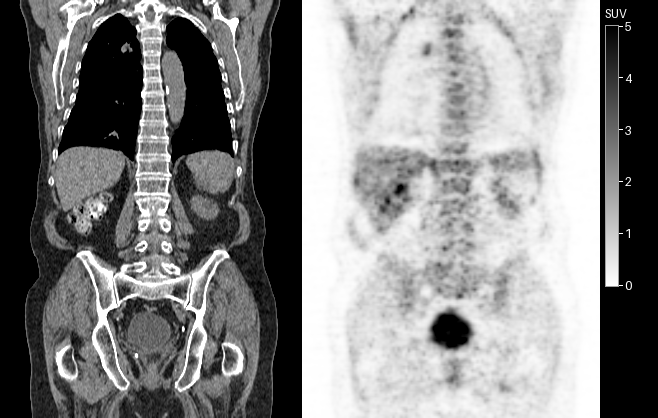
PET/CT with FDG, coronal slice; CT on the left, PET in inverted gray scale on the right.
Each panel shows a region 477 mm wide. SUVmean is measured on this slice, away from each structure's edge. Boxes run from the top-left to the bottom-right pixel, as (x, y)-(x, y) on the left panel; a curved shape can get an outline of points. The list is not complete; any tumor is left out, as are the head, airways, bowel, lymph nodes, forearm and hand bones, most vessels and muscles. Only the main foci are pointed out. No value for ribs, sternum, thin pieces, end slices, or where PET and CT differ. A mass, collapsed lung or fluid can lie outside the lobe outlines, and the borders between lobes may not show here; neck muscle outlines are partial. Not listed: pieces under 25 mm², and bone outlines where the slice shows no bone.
The plane lies in the back part of the trunk.
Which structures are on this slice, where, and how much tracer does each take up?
Urinary bladder, (126, 313)-(169, 348), peak above SUV 5, the top of the scale. Left kidney: (191, 195)-(217, 218). The liver is at (55, 146)-(124, 211), SUVmean 2.0 outside the focus. The left lower lobe is at (172, 82)-(232, 160), SUVmean 0.5. The right lower lobe is at (58, 77)-(141, 158), SUVmean 0.5. Left upper lobe, (166, 19)-(219, 87), SUVmean 0.5. Right upper lobe, (79, 15)-(141, 95), SUVmean 0.5. Spleen (186, 150)-(233, 192): SUVmean 1.4. Aorta (161, 52)-(185, 123): SUVmean 1.2. The left gluteus maximus is at (246, 336)-(254, 357). Right gluteus maximus: (46, 319)-(50, 329). The left gluteus medius is at (212, 261)-(254, 342), SUVmean 0.7. The right gluteus medius is at (46, 259)-(90, 333), SUVmean 0.7. Left psoas, (173, 193)-(190, 246), SUVmean 0.9. The right psoas is at (116, 186)-(133, 243), SUVmean 1.2. The left hip bone is at outline (214, 249) (224, 249) (227, 256) (217, 264) (205, 287) (205, 308) (200, 321) (205, 334) (205, 342) (201, 352) (199, 376) (190, 387) (183, 391) (178, 391) (175, 387) (175, 381) (184, 368) (187, 339) (196, 320) (194, 311) (186, 308) (189, 303) (189, 292) (191, 291) (191, 274) (208, 260), SUVmean 1.1. Right hip bone outline (84, 249) (85, 251) (88, 249) (91, 251) (96, 261) (113, 272) (111, 274) (111, 286) (113, 287) (116, 306) (107, 311) (105, 318) (113, 339) (117, 365) (128, 382) (123, 391) (116, 387) (114, 382) (107, 376) (101, 365) (100, 354) (93, 346) (93, 330) (98, 325) (100, 317) (96, 308) (96, 292) (92, 277) (77, 256) (79, 251): SUVmean 1.2. Sacrum (112, 270)-(190, 306): SUVmean 1.5. Left clavicle: (203, 0)-(217, 5). Right clavicle at (95, 0)-(102, 3). Left femur, (222, 341)-(242, 378), SUVmean 0.3. The right femur is at (56, 347)-(77, 380), SUVmean 0.3. Left scapula outline (218, 0) (219, 10) (223, 18) (230, 19) (235, 15) (237, 19) (233, 34) (233, 46) (237, 54) (243, 86) (243, 98) (238, 110) (236, 101) (241, 93) (238, 60) (233, 48) (233, 37) (229, 26) (217, 18) (214, 20) (213, 4): SUVmean 0.7. Right scapula, outline (68, 0) (80, 0) (81, 2) (94, 0) (95, 5) (90, 14) (78, 18) (72, 26) (61, 71) (63, 106) (57, 108) (53, 83) (53, 66) (60, 37) (64, 37) (67, 33) (67, 13) (60, 10) (60, 7), SUVmean 0.8. Vertebrae (parts of 17 levels) (135, 0)-(163, 8) and (154, 6)-(174, 20) and (129, 9)-(146, 25) and (154, 22)-(158, 23) and (140, 26)-(161, 40) and (142, 41)-(160, 53) and (144, 54)-(160, 66) and (142, 67)-(160, 80) and (140, 81)-(162, 93) and (140, 94)-(164, 108) and (140, 109)-(166, 123) and (138, 124)-(167, 140) and (137, 141)-(169, 156) and (136, 157)-(170, 175) and (134, 176)-(169, 196) and (137, 197)-(168, 215) and (138, 219)-(147, 230) and (159, 219)-(170, 231) and (134, 240)-(146, 250) and (161, 242)-(171, 252) and (121, 261)-(144, 271) and (162, 262)-(179, 273) and (145, 270)-(163, 276): SUVmean 2.2. The right ribs are at outline (121, 9) (125, 9) (126, 11) (130, 11) (131, 14) (129, 16) (127, 16) (123, 12) (121, 14) (120, 12) (116, 12) (115, 14) (112, 14) (111, 16) (109, 16) (108, 18) (106, 18) (105, 20) (101, 21) (100, 23) (98, 23) (97, 25) (95, 25) (93, 27) (93, 24) (95, 23) (95, 21) (97, 21) (100, 17) (106, 17) (107, 15) (111, 15) (112, 13) (115, 13) (116, 11) (120, 11) and (136, 24)-(138, 31) and (82, 43)-(86, 51) and (76, 62)-(80, 72) and (73, 79)-(78, 87) and (69, 94)-(75, 102) and (64, 109)-(70, 119) and (58, 126)-(63, 138) and (53, 148)-(57, 160) and (49, 176)-(52, 185). Left ribs at outline (175, 7) (180, 7) (189, 15) (195, 17) (204, 26) (205, 31) (202, 31) (198, 25) (184, 16) (180, 16) (174, 12) (170, 14) (171, 9) and (162, 24)-(164, 29) and (211, 41)-(217, 51) and (218, 58)-(222, 68) and (222, 73)-(226, 81) and (223, 88)-(229, 98) and (226, 103)-(232, 113) and (230, 118)-(233, 128) and (233, 141)-(237, 153) and (236, 167)-(240, 175) and (231, 197)-(233, 203).
There is a focus of increased uptake in the liver (peak above SUV 5, the top of the scale), at (92, 184)-(102, 194). A focus of increased uptake lies in the chest, right of the midline, at (123, 47)-(126, 53); peak SUV 3.2 in this picture.
There is increased uptake at (84, 199)-(86, 203) (peak SUV 4.8 in this picture).